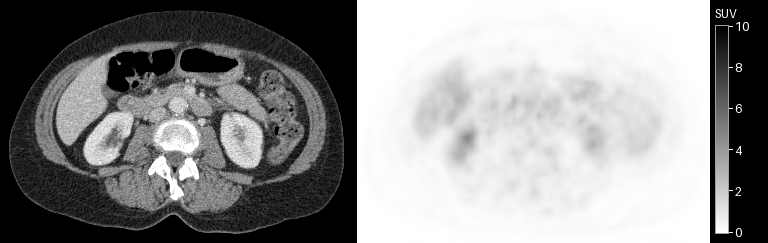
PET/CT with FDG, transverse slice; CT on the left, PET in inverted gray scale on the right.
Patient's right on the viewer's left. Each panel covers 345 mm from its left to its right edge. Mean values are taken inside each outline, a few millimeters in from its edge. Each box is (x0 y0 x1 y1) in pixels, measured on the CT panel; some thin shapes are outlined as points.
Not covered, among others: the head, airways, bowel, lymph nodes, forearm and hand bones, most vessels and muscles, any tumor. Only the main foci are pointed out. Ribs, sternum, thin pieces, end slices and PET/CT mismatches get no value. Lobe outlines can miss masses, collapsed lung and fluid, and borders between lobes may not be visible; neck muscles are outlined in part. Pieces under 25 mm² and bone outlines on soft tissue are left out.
Abdomen.
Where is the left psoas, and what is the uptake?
At (203 127 223 166); SUVmean about 0.5.
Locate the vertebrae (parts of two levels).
At (151 119 199 170) and (185 157 198 179) and (156 164 173 179) and (179 166 193 178) and (168 181 183 197).
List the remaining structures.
Gallbladder: (103 83 119 96)
Liver: (57 53 113 145); SUVmean about 1.9
Inferior vena cava: (149 107 165 120)
Right kidney: (83 112 133 165)
Left kidney: (220 112 262 168)
Pancreas: (146 93 159 102)
Right psoas: (126 126 149 160); SUVmean about 0.7
Stomach: (175 47 243 83); SUVmean about 0.5
Aorta: (169 97 188 114); SUVmean about 1.8
Left deep back muscles: (184 173 236 211); SUVmean about 0.6
Right deep back muscles: (107 170 166 208); SUVmean about 0.6
On PET there is increased uptake at (107 134 113 142), in or next to the right kidney (peak SUV 4.8 in this picture).